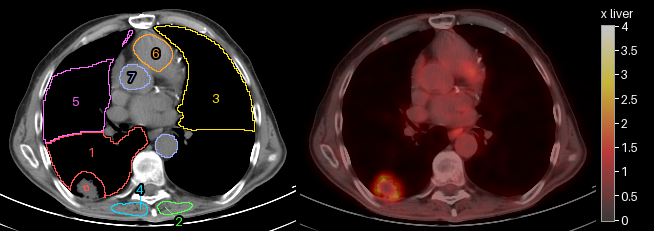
FDG PET/CT, axial slice; CT on the left, PET fused with CT on the right.
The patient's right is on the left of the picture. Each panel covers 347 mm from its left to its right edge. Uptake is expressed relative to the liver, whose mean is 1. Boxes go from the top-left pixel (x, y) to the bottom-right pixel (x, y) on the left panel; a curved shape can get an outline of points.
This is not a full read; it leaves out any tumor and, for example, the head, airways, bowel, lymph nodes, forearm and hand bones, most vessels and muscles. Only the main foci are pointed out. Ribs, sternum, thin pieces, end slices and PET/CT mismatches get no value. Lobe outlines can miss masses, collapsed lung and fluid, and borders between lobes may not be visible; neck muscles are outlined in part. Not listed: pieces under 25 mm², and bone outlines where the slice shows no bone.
Chest.
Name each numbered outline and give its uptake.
1: right lower lobe, mean uptake 0.2 times the liver's
2: left deep back muscles, mean uptake 0.5 times the liver's
3: left upper lobe, mean uptake 0.2 times the liver's
4: right deep back muscles, mean uptake 0.5 times the liver's
5: right middle lobe, mean uptake 0.2 times the liver's
6: right ventricle, mean uptake 0.7 times the liver's
7: aorta, mean uptake 0.9 times the liver's
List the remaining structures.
Left lower lobe: (165, 130) to (254, 195); mean uptake 0.2 times the liver's
Right upper lobe: outline (123, 31) (127, 31) (126, 37) (114, 58) (106, 58) (87, 66) (70, 67) (55, 74) (70, 54) (93, 41)
Myocardium: (160, 64) to (179, 81)
Left atrium: (131, 94) to (168, 123); mean uptake 0.8 times the liver's
Right atrium: (110, 59) to (119, 87)
Pulmonary artery: (186, 132) to (191, 137)
Left scapula: (269, 155) to (275, 160)
Right scapula: (20, 145) to (38, 166)
Sternum: (129, 14) to (154, 28)
Vertebrae (parts of two levels): (133, 153) to (163, 185) and (132, 192) to (168, 203) and (151, 209) to (155, 215)
Right ribs: (39, 72) to (51, 97) and (35, 114) to (41, 134) and (40, 147) to (50, 169) and (55, 182) to (79, 206)
Left ribs: (234, 60) to (249, 84) and (253, 105) to (260, 124) and (250, 144) to (258, 165) and (215, 182) to (242, 203)
There is a focus of increased uptake in the chest, right of the midline, next to the right lower lobe (peak uptake 2.5 times the liver's mean), at (73, 174) to (102, 201).